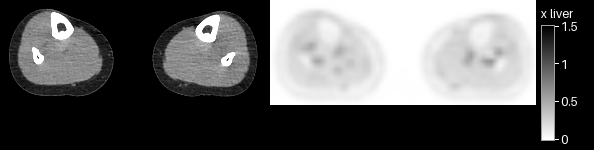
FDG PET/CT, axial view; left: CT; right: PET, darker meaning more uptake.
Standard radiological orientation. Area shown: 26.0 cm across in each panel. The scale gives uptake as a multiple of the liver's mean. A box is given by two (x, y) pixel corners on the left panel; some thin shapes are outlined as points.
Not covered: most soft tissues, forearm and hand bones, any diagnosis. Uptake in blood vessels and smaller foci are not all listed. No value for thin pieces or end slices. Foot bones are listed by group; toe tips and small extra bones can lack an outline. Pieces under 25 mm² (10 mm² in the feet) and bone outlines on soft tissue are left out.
Lower legs.
[{"structure": "left fibula", "location": "(221, 52)-(234, 66)"}, {"structure": "right fibula", "location": "(32, 47)-(43, 64)"}, {"structure": "left tibia", "location": "(195, 15)-(219, 42)", "uptake": "about 0.1 x liver"}, {"structure": "right tibia", "location": "(50, 12)-(73, 40)", "uptake": "about 0.1 x liver"}]